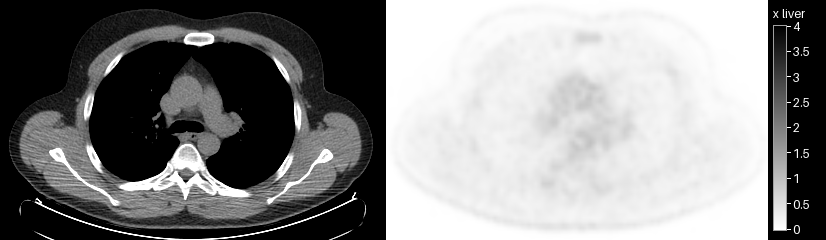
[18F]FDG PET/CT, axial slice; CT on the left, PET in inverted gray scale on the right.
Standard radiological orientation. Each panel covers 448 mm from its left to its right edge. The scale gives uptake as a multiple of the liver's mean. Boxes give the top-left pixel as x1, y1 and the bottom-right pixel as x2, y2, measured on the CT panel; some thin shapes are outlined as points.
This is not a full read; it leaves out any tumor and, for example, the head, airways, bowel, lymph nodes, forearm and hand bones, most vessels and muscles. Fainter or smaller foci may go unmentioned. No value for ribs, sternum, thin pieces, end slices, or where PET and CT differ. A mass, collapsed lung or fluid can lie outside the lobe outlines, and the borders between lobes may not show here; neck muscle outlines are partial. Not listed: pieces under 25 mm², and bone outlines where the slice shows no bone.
Chest.
Lower lobe of the left lung x1=206 y1=146 x2=265 y2=188: about 0.3 x liver. The lower lobe of the right lung is at x1=151 y1=150 x2=173 y2=175. Upper lobe of the left lung, x1=193 y1=43 x2=294 y2=177, about 0.2 x liver. Upper lobe of the right lung x1=90 y1=42 x2=195 y2=181: about 0.2 x liver. Aorta x1=172 y1=75 x2=200 y2=104 and x1=197 y1=133 x2=219 y2=155: about 0.7 x liver. Pulmonary artery x1=201 y1=89 x2=229 y2=135: about 0.7 x liver. Left paraspinal muscles x1=190 y1=188 x2=219 y2=210: about 0.3 x liver. The right paraspinal muscles are at x1=151 y1=186 x2=181 y2=209, about 0.3 x liver. Left scapula at outline 324,149 327,149 332,155 329,160 316,163 304,178 292,184 268,202 269,198 280,193 289,182 296,181 305,175. Right scapula at outline 56,148 62,151 68,164 82,179 102,189 117,201 117,204 114,204 102,192 80,180 64,163 54,159 50,151. Sternum: x1=184 y1=32 x2=213 y2=45. Vertebrae (parts of two levels) x1=172 y1=144 x2=202 y2=170 and x1=154 y1=172 x2=184 y2=189 and x1=187 y1=175 x2=215 y2=194 and x1=178 y1=183 x2=188 y2=197: about 0.7 x liver. Right ribs at x1=105 y1=54 x2=121 y2=74 and x1=84 y1=94 x2=92 y2=119 and x1=87 y1=146 x2=101 y2=171 and outline 170,163 171,172 147,189 120,187 156,176. Left ribs at x1=274 y1=58 x2=289 y2=81 and x1=294 y1=102 x2=300 y2=129 and x1=276 y1=154 x2=292 y2=179 and outline 203,167 215,180 232,189 247,192 248,195 233,196 220,193 201,173.